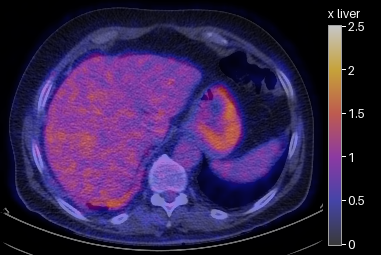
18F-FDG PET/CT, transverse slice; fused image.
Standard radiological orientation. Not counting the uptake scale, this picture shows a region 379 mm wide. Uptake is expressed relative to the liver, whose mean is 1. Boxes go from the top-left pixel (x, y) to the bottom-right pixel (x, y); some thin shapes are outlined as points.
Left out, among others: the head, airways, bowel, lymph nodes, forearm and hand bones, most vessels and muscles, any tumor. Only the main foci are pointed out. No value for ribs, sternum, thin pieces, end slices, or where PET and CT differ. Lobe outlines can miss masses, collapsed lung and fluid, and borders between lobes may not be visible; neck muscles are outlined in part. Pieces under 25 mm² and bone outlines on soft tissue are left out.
Level of the lung bases and upper abdomen.
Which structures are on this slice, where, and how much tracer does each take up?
The liver is at (45, 55) to (200, 205), here 1.0 times the whole liver's mean. The left lower lobe is at outline (285, 153) (277, 179) (249, 202) (231, 207) (220, 204) (206, 194) (198, 181) (205, 164) (210, 175) (220, 181) (250, 185) (269, 174), mean uptake 0.3 times the liver's. Spleen (211, 139) to (279, 180): mean uptake 0.8 times the liver's. The stomach is at (183, 87) to (241, 159), mean uptake 1.1 times the liver's. Aorta (174, 140) to (200, 167): mean uptake 0.8 times the liver's. Inferior vena cava: (143, 132) to (156, 145). Left deep back muscles, (173, 208) to (214, 229), mean uptake 0.3 times the liver's. Right deep back muscles (124, 209) to (164, 231): mean uptake 0.4 times the liver's. The vertebrae (parts of two levels) are at (149, 155) to (184, 183) and (152, 194) to (162, 199) and (176, 194) to (185, 199) and outline (183, 199) (186, 199) (186, 203) (177, 205) (169, 215) (162, 206) (153, 204) (151, 201) (157, 200) (170, 204). Right ribs: (38, 80) to (51, 111) and (32, 145) to (43, 172) and (58, 199) to (87, 221) and (112, 214) to (127, 223). The left ribs are at (277, 71) to (292, 97) and (288, 134) to (296, 158) and (245, 190) to (275, 214) and (210, 210) to (226, 218).